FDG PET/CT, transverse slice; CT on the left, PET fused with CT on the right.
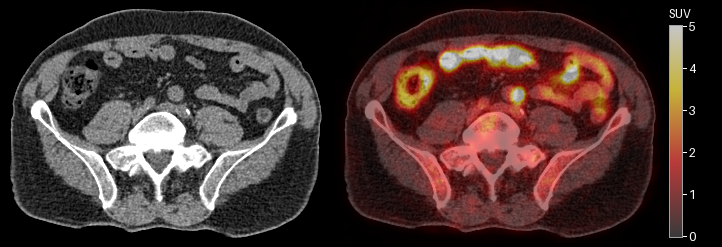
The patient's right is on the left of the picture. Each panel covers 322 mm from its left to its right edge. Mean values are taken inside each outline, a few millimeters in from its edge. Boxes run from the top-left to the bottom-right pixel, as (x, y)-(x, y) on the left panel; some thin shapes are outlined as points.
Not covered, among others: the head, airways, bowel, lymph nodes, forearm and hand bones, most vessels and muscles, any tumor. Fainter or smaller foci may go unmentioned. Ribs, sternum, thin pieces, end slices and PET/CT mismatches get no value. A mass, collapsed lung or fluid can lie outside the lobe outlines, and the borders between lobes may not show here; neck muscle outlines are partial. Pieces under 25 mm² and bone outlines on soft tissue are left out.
The slice passes through the pelvis.
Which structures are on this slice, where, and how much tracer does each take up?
On this slice:
- Left iliac artery: (179, 104)-(190, 115)
- Right iliac artery: (143, 96)-(155, 108)
- Left iliac vein: (157, 102)-(187, 118)
- Right iliac vein: (131, 106)-(144, 120)
- Left deep back muscles: (167, 181)-(201, 222); SUVmean 0.6
- Right deep back muscles: (116, 179)-(153, 222); SUVmean 0.7
- Left gluteus medius: (223, 130)-(289, 192); SUVmean 0.6
- Right gluteus medius: outline (37, 124) (87, 169) (95, 183) (93, 192) (83, 191) (48, 165) (37, 134); SUVmean 0.5
- Left iliopsoas: (194, 107)-(250, 148); SUVmean 0.8
- Right iliopsoas: (59, 101)-(130, 148); SUVmean 0.9
- Left ilium: outline (286, 108) (294, 109) (296, 122) (240, 160) (220, 183) (213, 209) (207, 209) (200, 196) (200, 187) (218, 158) (226, 152) (256, 146) (269, 134); SUVmean 1.6
- Right ilium: outline (37, 100) (44, 101) (54, 127) (65, 138) (80, 149) (101, 157) (116, 187) (116, 196) (108, 208) (103, 208) (97, 183) (86, 164) (32, 116) (31, 106); SUVmean 1.5
- Sacrum: outline (174, 141) (184, 147) (202, 147) (211, 159) (200, 166) (172, 166) (160, 180) (159, 191) (142, 166) (138, 165) (134, 170) (118, 170) (106, 160) (106, 154) (117, 147); SUVmean 1.5
- Vertebra: (129, 112)-(185, 143); SUVmean 1.7
There is also increased uptake at (227, 65)-(243, 82), (179, 88)-(190, 102) and (89, 74)-(96, 89) (highest among them: peak above SUV 5, the top of the scale), outside the named organs. Uptake is also increased at (106, 47)-(197, 69) (peak above SUV 5, the top of the scale).